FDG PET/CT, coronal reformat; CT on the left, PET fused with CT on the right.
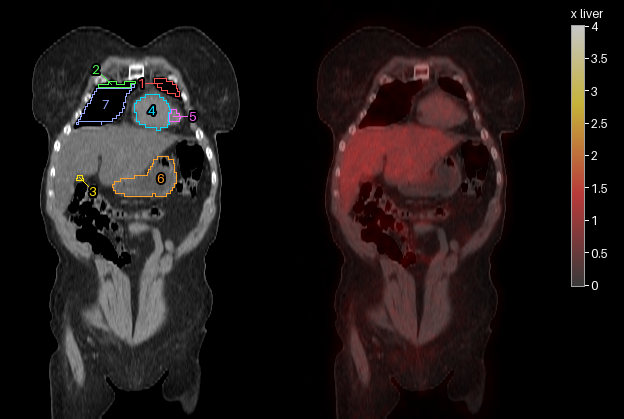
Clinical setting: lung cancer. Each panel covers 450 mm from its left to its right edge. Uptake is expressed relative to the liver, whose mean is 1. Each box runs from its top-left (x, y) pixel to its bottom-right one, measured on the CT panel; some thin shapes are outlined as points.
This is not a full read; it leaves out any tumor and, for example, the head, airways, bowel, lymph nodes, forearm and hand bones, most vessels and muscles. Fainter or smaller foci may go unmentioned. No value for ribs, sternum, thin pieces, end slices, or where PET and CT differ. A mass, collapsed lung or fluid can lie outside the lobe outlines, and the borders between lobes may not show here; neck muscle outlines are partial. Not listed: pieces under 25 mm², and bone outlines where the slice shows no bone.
The plane lies in the front part of the trunk.
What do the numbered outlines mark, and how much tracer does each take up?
1: left upper lobe
2: right upper lobe
3: gallbladder
4: right ventricle, mean uptake 0.6 times the liver's
5: myocardium
6: stomach, mean uptake 0.3 times the liver's
7: right middle lobe, mean uptake 0.2 times the liver's
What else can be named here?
Liver: (54, 125) to (174, 212); mean uptake on this slice 0.9 times the whole liver's mean
Sternum: (129, 63) to (144, 80)
Right ribs: (95, 78) to (103, 83) and (85, 94) to (89, 102) and (76, 113) to (80, 118) and (64, 125) to (69, 133) and (54, 141) to (59, 149) and (51, 169) to (53, 177)
Left ribs: (169, 78) to (176, 80) and (181, 94) to (186, 99) and (189, 113) to (193, 121) and (196, 131) to (202, 140) and (206, 150) to (211, 158) and (212, 172) to (215, 180)